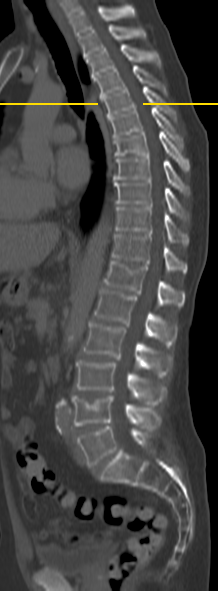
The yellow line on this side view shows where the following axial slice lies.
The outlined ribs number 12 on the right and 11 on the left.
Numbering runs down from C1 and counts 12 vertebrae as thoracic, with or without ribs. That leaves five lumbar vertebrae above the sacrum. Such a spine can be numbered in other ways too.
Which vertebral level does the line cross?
Level: T5.
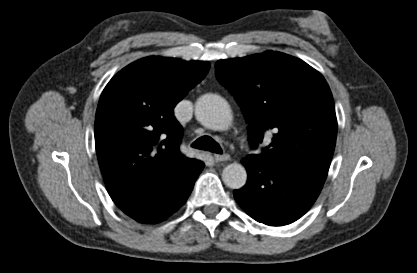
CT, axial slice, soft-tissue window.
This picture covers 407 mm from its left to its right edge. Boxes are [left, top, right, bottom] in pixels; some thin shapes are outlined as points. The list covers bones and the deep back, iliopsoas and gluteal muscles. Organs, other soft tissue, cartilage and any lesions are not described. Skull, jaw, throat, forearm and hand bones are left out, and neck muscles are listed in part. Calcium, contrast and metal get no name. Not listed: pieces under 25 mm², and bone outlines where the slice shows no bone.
T5 vertebra: [193, 174, 227, 205] and [193, 215, 226, 236]. The part of T6 is at [230, 222, 246, 231] and [216, 209, 229, 217] and [194, 211, 204, 217]. Left 3rd rib: [299, 55, 323, 73]. Left 4th rib at [336, 103, 344, 127]. The left 5th rib is at [328, 155, 340, 179]. Left 6th rib: outline 229,201 254,221 274,228 297,222 311,209 320,208 314,219 297,233 276,236 250,231 244,221 229,209. Right 3rd rib at [94, 68, 115, 97]. The right 4th rib is at [85, 129, 93, 157]. Right 5th rib: [96, 183, 120, 221]. The right 6th rib is at [171, 202, 193, 225]. Sternum: [200, 43, 226, 59]. The left scapula is at outline 363,156 369,158 370,166 356,174 347,199 333,214 327,216 328,211 345,199 350,189 352,174 359,159. Right scapula: outline 55,151 65,152 68,155 71,184 80,198 92,208 99,223 95,221 92,212 77,198 70,187 66,169 52,157 52,153. Left deep back muscles: [218, 226, 250, 245]. Right deep back muscles at [173, 223, 207, 245].